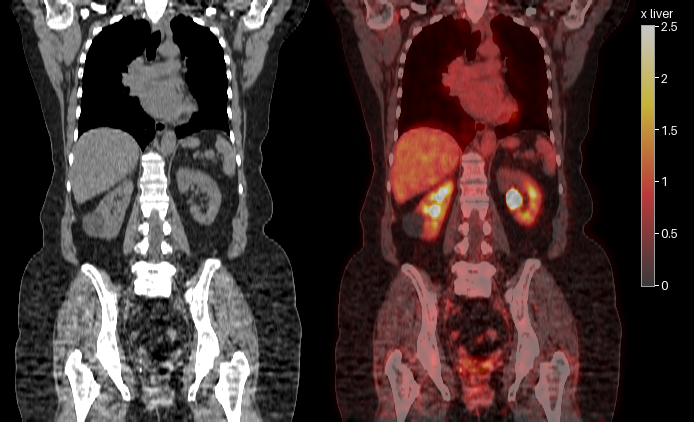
18F-FDG PET/CT, coronal slice; left: CT; right: fused PET/CT.
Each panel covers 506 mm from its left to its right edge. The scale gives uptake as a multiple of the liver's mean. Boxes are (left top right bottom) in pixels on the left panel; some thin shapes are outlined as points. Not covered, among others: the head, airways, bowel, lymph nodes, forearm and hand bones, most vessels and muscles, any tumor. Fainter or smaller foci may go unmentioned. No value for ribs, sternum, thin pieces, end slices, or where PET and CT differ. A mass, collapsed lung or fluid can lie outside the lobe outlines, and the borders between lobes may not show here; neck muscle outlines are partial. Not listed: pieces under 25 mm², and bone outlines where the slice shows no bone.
The plane lies in the middle of the trunk.
Structures:
- Right adrenal gland: (133 166 135 171)
- Left kidney: (177 169 220 224); mean uptake 1.2 times the liver's
- Right kidney: (85 178 133 240); mean uptake 1.2 times the liver's
- Liver: (71 128 138 202); mean uptake on this slice 1.1 times the whole liver's mean
- Left lower lobe: (175 100 228 137); mean uptake 0.2 times the liver's
- Right lower lobe: (78 94 154 149); mean uptake 0.3 times the liver's
- Right middle lobe: (83 81 133 102); mean uptake 0.3 times the liver's
- Left upper lobe: (171 16 227 105); mean uptake 0.2 times the liver's
- Right upper lobe: (82 16 149 87); mean uptake 0.2 times the liver's
- Pancreas: (211 156 215 162)
- Spleen: (216 134 234 174); mean uptake 0.6 times the liver's
- Stomach: (182 138 200 146)
- Myocardium: (181 100 195 121)
- Left atrium: (142 81 181 118); mean uptake 0.7 times the liver's
- Aorta: (160 131 175 155) and (159 44 179 55); mean uptake 0.7 times the liver's
- Portal and splenic vein: (205 150 214 155)
- Pulmonary artery: (128 63 179 80); mean uptake 0.7 times the liver's
- Right gluteus maximus: (58 331 61 340)
- Left gluteus medius: (210 269 253 349); mean uptake 0.2 times the liver's
- Right gluteus medius: (59 272 93 355); mean uptake 0.3 times the liver's
- Left gluteus minimus: (218 328 230 349)
- Right gluteus minimus: outline 96,309 99,309 100,313 97,340 92,349 82,349 91,337
- Left psoas: (170 200 187 252)
- Right psoas: (124 200 138 249)
- Right iliacus: (103 275 112 290)
- Left ilium, acetabulum and ischium: (188 259 220 399); mean uptake 0.4 times the liver's
- Right ilium, acetabulum and ischium: outline 81,266 92,266 93,269 96,269 105,290 112,294 116,309 114,340 119,359 119,374 122,383 125,384 130,394 129,399 123,399 117,384 107,369 104,368 103,363 100,362 97,344 102,327 102,306 91,278 84,274; mean uptake 0.5 times the liver's
- Sacrum: (134 281 171 296) and (185 291 189 299); mean uptake 0.5 times the liver's
- Left clavicle: (206 6 214 15)
- Right clavicle: (93 3 105 12)
- Left femur: (216 353 248 421) and (213 353 217 362); mean uptake 0.2 times the liver's
- Right femur: (65 350 98 421); mean uptake 0.3 times the liver's
- Left humerus: (244 0 271 27); mean uptake 0.3 times the liver's
- Right humerus: (45 0 72 30); mean uptake 0.2 times the liver's
- Right scapula: (81 9 88 18)
- Vertebrae (parts of 9 levels): (134 0 142 2) and (144 0 173 12) and (148 13 161 21) and (145 153 160 158) and (141 163 165 180) and (140 184 168 199) and (140 200 167 218) and (139 222 148 233) and (163 222 170 233) and (134 238 147 252) and (161 241 171 252) and (132 263 175 280); mean uptake 0.6 times the liver's
- Right ribs: (111 16 121 24) and (93 28 100 33) and (86 41 91 49) and (81 53 85 62) and (78 69 82 77) and (78 88 81 96) and (77 106 80 118) and (74 131 77 140) and (69 153 72 165) and (67 181 69 190)
- Left ribs: (194 19 203 24) and (210 28 218 33) and (219 38 224 46) and (224 56 228 65) and (227 72 230 80) and (227 88 231 99) and (227 109 231 118) and (230 131 233 143) and (237 156 239 165) and (239 184 242 193)
Increased uptake in or close to the left kidney lies at (186 191 201 208) and (210 191 214 196); brightest of these: peak above 2.5 times the liver's mean, the top of the scale. Increased uptake in or close to the right kidney lies at (104 206 119 215) and (112 188 128 202); brightest of these: peak above 2.5 times the liver's mean, the top of the scale.